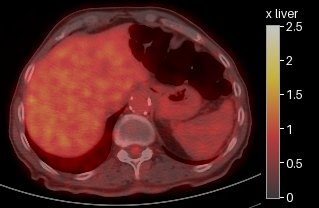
FDG PET/CT, axial view; PET fused with CT.
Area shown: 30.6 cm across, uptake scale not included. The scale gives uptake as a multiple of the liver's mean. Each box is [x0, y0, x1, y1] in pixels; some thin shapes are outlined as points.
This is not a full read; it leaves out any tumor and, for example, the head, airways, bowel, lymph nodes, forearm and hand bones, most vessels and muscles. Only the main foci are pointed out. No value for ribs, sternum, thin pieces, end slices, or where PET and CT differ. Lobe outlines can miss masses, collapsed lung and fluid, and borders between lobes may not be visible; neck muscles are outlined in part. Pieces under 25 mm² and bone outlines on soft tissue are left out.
Level of the lung bases and upper abdomen.
Outlined structures:
- Liver: [25, 23, 148, 156]; mean uptake on this slice 1.0 times the whole liver's mean
- Right lower lobe: outline 117,112 107,155 101,163 84,172 72,173 52,167 40,158 29,142 29,139 49,155 76,159 92,151 103,140 108,120; mean uptake 0.7 times the liver's
- Spleen: [173, 101, 232, 159]; mean uptake 0.7 times the liver's
- Stomach: [155, 82, 200, 119]; mean uptake 0.7 times the liver's
- Aorta: [128, 92, 150, 111]; mean uptake 0.8 times the liver's
- Inferior vena cava: [105, 98, 117, 106]
- Left deep back muscles: [140, 161, 184, 182]; mean uptake 0.3 times the liver's
- Right deep back muscles: [93, 165, 132, 184]; mean uptake 0.4 times the liver's
- Vertebrae (parts of two levels): [125, 115, 146, 122] and [116, 138, 141, 146] and [143, 149, 150, 153] and [119, 151, 125, 154] and outline 149,153 150,157 139,164 137,177 134,168 129,163 121,161 118,157 126,156 135,160
- Right ribs: [25, 66, 33, 82] and [18, 104, 23, 121] and [21, 134, 29, 149] and [40, 162, 56, 173] and [77, 172, 93, 179]
- Left ribs: [195, 36, 200, 41] and [220, 55, 229, 67] and [233, 83, 240, 96] and [238, 108, 243, 124] and [224, 139, 235, 154] and [193, 164, 210, 171]